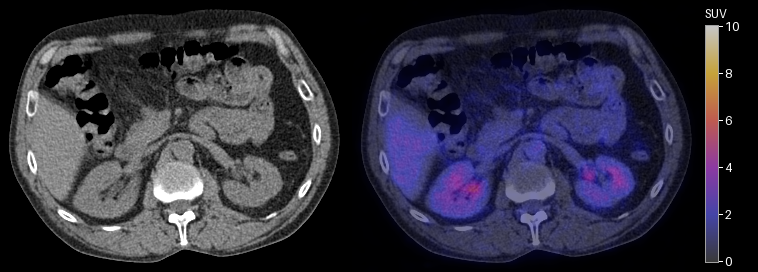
PET/CT with FDG, axial view; left: CT; right: fused PET/CT.
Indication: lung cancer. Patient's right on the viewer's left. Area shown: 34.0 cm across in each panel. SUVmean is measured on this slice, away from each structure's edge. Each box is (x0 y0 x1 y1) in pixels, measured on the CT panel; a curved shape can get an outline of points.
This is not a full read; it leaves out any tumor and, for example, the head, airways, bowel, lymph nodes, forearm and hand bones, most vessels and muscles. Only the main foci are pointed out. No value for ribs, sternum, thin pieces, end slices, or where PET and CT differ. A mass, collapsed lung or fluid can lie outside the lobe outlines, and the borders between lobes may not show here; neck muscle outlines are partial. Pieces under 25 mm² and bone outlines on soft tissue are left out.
Abdomen.
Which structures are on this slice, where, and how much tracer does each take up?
Structures:
Left kidney: (222 155 281 205); SUVmean 2.6
Right kidney: (73 161 137 217); SUVmean 2.7
Liver: (33 97 86 199); SUVmean 2.0
Pancreas: (130 108 169 145); SUVmean 1.4
Aorta: (173 138 194 159); SUVmean 2.1
Inferior vena cava: (145 145 157 153)
Left deep back muscles: (190 215 258 247); SUVmean 0.7
Right deep back muscles: (96 223 177 251); SUVmean 0.6
Left psoas: (205 174 218 202)
Right psoas: (144 188 154 208)
Vertebra: (155 183 201 200) and (168 212 194 244)
Right ribs: (27 91 37 114) and (28 151 35 171) and (58 209 75 221) and (102 226 118 230)
Left ribs: (298 80 312 99) and (313 125 320 142) and (299 180 311 196)
Increased uptake in or close to the right kidney lies at (114 184 126 193); peak SUV 4.8 in this picture.